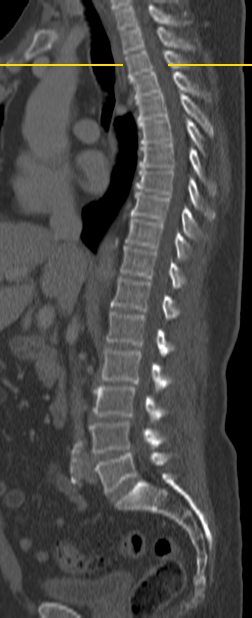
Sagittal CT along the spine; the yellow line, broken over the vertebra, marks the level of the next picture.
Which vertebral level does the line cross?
The slice is at T3.
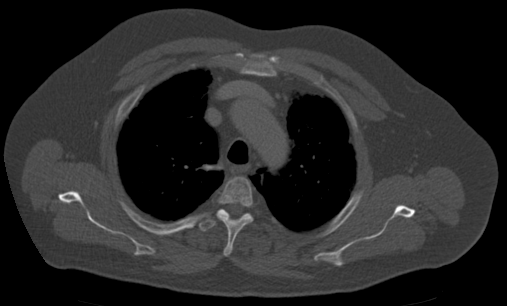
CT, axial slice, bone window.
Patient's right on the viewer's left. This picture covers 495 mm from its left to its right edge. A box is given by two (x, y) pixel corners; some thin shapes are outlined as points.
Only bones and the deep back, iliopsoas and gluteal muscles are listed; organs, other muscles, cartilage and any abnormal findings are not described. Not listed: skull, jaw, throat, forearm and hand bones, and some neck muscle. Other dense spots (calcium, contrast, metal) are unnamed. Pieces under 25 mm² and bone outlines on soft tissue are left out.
[{"structure": "T3 vertebra", "location": "(220, 176)-(251, 206) and outline (217, 213) (231, 219) (243, 215) (250, 215) (253, 218) (236, 233) (230, 254) (227, 255) (223, 252) (228, 245) (228, 227) (217, 217)"}, {"structure": "part of T4", "location": "(200, 219)-(214, 231) and (218, 209)-(228, 215)"}, {"structure": "left 2nd rib", "location": "outline (321, 76) (347, 105) (356, 122) (357, 131) (337, 99) (315, 83) (320, 80)"}, {"structure": "left 3rd rib", "location": "outline (358, 193) (359, 200) (350, 214) (333, 231) (325, 235) (318, 235) (329, 228) (331, 222)"}, {"structure": "right 3rd rib", "location": "outline (138, 89) (142, 89) (142, 91) (130, 111) (119, 123) (115, 124) (120, 105)"}, {"structure": "right 4th rib", "location": "outline (123, 204) (144, 221) (160, 226) (168, 226) (192, 216) (202, 216) (193, 226) (157, 234) (138, 225) (127, 214)"}, {"structure": "sternum", "location": "(240, 55)-(275, 76)"}, {"structure": "left scapula", "location": "outline (398, 205) (411, 208) (414, 213) (410, 217) (395, 216) (378, 235) (348, 246) (342, 252) (341, 264) (314, 258) (320, 252) (337, 250) (354, 240) (377, 233)"}, {"structure": "right scapula", "location": "outline (68, 191) (79, 194) (95, 221) (122, 232) (139, 243) (149, 245) (154, 251) (135, 254) (135, 245) (127, 236) (111, 232) (91, 221) (78, 201) (61, 201) (59, 195)"}, {"structure": "left deep back muscles", "location": "(237, 227)-(273, 258)"}, {"structure": "right deep back muscles", "location": "(188, 226)-(225, 254)"}]